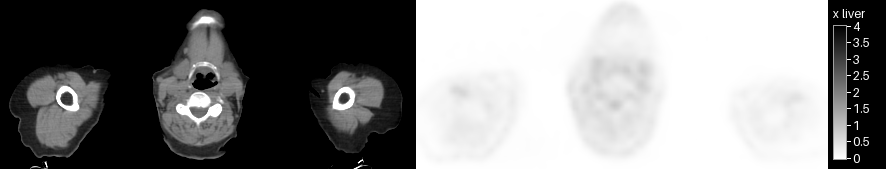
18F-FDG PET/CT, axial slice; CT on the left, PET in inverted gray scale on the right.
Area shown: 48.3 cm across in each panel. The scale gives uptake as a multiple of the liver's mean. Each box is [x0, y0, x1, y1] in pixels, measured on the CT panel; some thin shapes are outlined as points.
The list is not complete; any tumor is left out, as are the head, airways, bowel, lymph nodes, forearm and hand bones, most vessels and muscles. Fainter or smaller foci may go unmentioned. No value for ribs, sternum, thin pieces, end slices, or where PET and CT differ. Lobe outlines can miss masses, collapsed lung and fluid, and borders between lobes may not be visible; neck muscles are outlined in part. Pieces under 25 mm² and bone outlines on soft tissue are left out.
Middle of the neck.
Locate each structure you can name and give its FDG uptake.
The left humerus is at [333, 87, 354, 109], mean uptake 0.2 times the liver's. Right humerus, [56, 86, 78, 111], mean uptake 0.3 times the liver's. Cervical vertebrae (parts of two levels): [190, 92, 208, 106] and outline 189,100 193,105 190,105 188,110 197,119 202,118 216,104 220,106 220,111 216,115 210,114 202,120 195,120 185,113 178,112 176,109 178,104 186,106.